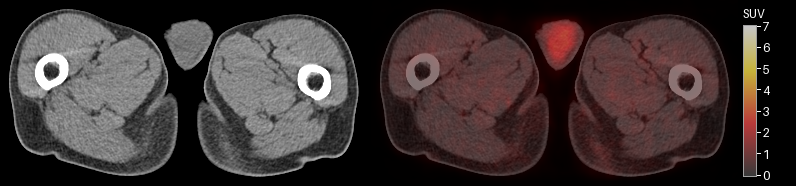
FDG PET/CT, axial slice; left: CT; right: fused PET/CT.
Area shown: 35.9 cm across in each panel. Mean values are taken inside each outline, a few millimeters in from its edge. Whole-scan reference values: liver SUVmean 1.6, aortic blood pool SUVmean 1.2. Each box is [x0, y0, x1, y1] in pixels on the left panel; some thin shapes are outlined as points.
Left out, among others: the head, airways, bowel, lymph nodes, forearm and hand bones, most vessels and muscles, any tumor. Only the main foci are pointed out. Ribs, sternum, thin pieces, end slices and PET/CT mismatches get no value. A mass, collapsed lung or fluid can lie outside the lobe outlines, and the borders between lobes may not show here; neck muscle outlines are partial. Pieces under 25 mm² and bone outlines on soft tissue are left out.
Upper thighs.
Structures:
Left gluteus maximus: [259, 106, 321, 152]; SUVmean 0.5
Right gluteus maximus: [48, 99, 129, 156]; SUVmean 0.5
Left femur: [297, 64, 330, 100]; SUVmean 0.5
Right femur: [35, 53, 68, 89]; SUVmean 0.4